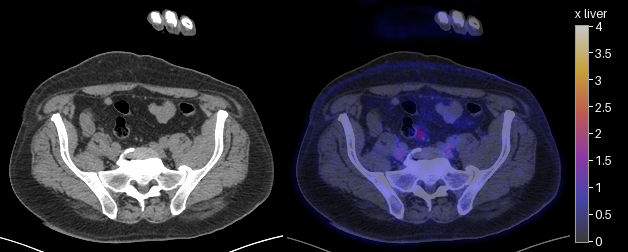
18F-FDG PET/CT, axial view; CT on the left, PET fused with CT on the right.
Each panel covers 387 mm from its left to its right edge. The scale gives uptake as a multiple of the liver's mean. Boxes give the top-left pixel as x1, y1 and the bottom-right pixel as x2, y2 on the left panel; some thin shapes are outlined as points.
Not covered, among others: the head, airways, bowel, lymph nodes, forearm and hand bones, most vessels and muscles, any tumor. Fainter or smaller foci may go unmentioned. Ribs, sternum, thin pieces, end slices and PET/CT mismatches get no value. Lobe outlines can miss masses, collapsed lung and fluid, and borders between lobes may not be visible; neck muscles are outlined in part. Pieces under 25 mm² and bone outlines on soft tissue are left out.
Pelvic level.
Anatomy and uptake:
- Left iliac artery: x1=159 y1=138 x2=166 y2=147
- Right iliac artery: x1=111 y1=142 x2=118 y2=146
- Left iliac vein: x1=150 y1=143 x2=165 y2=158; mean uptake 0.9 times the liver's
- Right iliac vein: x1=108 y1=147 x2=120 y2=158
- Left deep back muscles: x1=146 y1=198 x2=167 y2=220; mean uptake 0.3 times the liver's
- Right deep back muscles: x1=119 y1=199 x2=139 y2=221; mean uptake 0.3 times the liver's
- Left gluteus maximus: x1=191 y1=198 x2=224 y2=217; mean uptake 0.2 times the liver's
- Right gluteus maximus: x1=67 y1=202 x2=100 y2=221; mean uptake 0.2 times the liver's
- Left gluteus medius: outline 235,125 246,136 246,163 243,176 236,183 222,188 217,194 192,202 190,200 192,192 204,178 225,161 229,154; mean uptake 0.3 times the liver's
- Right gluteus medius: outline 41,131 47,136 49,152 56,166 64,174 92,191 98,201 96,206 90,206 59,189 47,186 34,176 32,142 34,135; mean uptake 0.2 times the liver's
- Left gluteus minimus: x1=223 y1=120 x2=230 y2=153; mean uptake 0.3 times the liver's
- Right gluteus minimus: outline 50,124 53,125 60,154 70,172 64,171 52,153 47,133; mean uptake 0.2 times the liver's
- Left iliopsoas: x1=167 y1=114 x2=217 y2=166; mean uptake 0.3 times the liver's
- Right iliopsoas: x1=66 y1=124 x2=110 y2=169; mean uptake 0.4 times the liver's
- Left ilium: outline 219,110 226,112 222,125 221,153 216,162 189,192 185,208 173,214 170,211 170,203 188,176 187,168 184,166 192,170 198,169 209,161 213,153; mean uptake 0.6 times the liver's
- Right ilium: outline 54,113 59,114 64,125 67,147 72,161 85,172 95,173 101,185 114,200 117,208 115,219 102,212 101,203 94,191 64,161 59,132 51,119; mean uptake 0.6 times the liver's
- Sacrum: x1=99 y1=157 x2=186 y2=206; mean uptake 0.7 times the liver's